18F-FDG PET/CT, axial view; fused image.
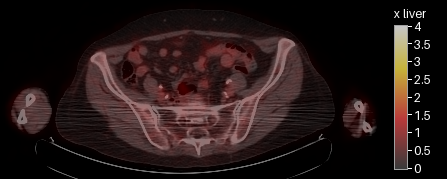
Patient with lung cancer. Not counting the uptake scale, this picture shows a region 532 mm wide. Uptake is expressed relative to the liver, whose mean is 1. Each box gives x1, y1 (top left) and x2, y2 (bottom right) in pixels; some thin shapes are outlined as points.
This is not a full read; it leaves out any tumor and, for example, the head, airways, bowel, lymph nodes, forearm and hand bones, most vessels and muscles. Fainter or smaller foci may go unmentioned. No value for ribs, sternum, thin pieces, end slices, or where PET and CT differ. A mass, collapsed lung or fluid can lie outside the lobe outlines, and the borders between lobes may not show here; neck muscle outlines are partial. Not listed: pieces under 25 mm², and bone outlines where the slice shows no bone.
Pelvis.
Anatomy and uptake:
Left iliac artery: x1=226 y1=80 x2=229 y2=84
Left iliac vein: x1=226 y1=88 x2=233 y2=96
Right iliac vein: x1=158 y1=93 x2=164 y2=100
Left paraspinal muscles: x1=203 y1=145 x2=221 y2=154
Right paraspinal muscles: x1=173 y1=143 x2=194 y2=155; about 0.3 x liver
Left gluteus maximus: outline 283,108 286,109 286,113 278,124 255,142 238,147 246,141 257,125; about 0.2 x liver
Right gluteus maximus: outline 110,121 116,121 136,131 154,151 139,148 120,137 109,127; about 0.3 x liver
Left gluteus medius: outline 294,59 298,60 301,67 300,83 296,94 255,122 254,118 260,103 284,81 291,61; about 0.3 x liver
Right gluteus medius: outline 89,79 93,80 106,95 128,110 137,120 138,127 95,109 87,97 86,83; about 0.3 x liver
Left gluteus minimus: x1=268 y1=73 x2=284 y2=92
Right gluteus minimus: x1=95 y1=68 x2=112 y2=95
Left iliopsoas muscle: outline 273,61 274,66 268,80 255,92 243,95 229,88 230,78 236,73 244,78 244,88 249,88 267,72; about 0.3 x liver
Right iliopsoas muscle: x1=115 y1=78 x2=159 y2=103; about 0.3 x liver
Left iliac bone: outline 283,38 291,40 294,44 286,54 282,72 258,99 245,137 232,143 231,137 236,127 238,102 254,95 268,82 276,66 279,41; about 0.5 x liver
Right iliac bone: outline 99,52 104,53 111,77 123,94 136,103 152,107 158,129 166,140 165,149 149,141 130,106 107,86 100,68 91,61 91,57; about 0.5 x liver
Sacrum: x1=153 y1=102 x2=238 y2=153; about 0.4 x liver